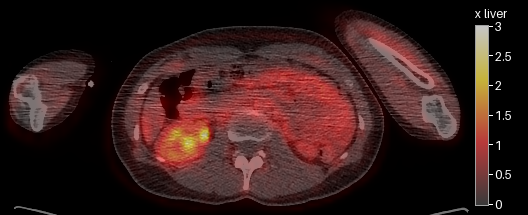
FDG PET/CT, axial slice; fused image.
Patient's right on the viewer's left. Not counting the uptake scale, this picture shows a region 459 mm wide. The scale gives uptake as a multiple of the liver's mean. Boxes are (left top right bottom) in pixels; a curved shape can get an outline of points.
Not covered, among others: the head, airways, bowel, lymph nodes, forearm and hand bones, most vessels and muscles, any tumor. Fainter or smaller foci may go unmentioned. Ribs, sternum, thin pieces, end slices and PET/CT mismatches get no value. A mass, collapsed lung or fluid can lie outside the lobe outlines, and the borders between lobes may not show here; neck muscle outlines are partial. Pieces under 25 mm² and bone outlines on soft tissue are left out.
Abdomen.
[{"structure": "left kidney", "location": "(296 142 318 158)", "uptake": "mean uptake 0.9 times the liver's"}, {"structure": "right kidney", "location": "(155 119 204 160)", "uptake": "mean uptake 1.5 times the liver's"}, {"structure": "liver", "location": "(141 87 164 145)"}, {"structure": "aorta", "location": "(256 99 266 109)"}, {"structure": "left deep back muscles", "location": "(254 162 317 195)", "uptake": "mean uptake 0.2 times the liver's"}, {"structure": "right deep back muscles", "location": "(178 162 242 193)", "uptake": "mean uptake 0.2 times the liver's"}, {"structure": "left psoas", "location": "(272 128 288 152)"}, {"structure": "right psoas", "location": "(210 128 225 152)"}, {"structure": "right humerus", "location": "(14 75 46 130)", "uptake": "mean uptake 0.2 times the liver's"}, {"structure": "vertebra", "location": "(227 131 260 141) and (235 156 262 189)"}, {"structure": "right ribs", "location": "(137 85 146 93) and (133 125 137 139)"}, {"structure": "left rib", "location": "(360 117 363 129)"}]
Increased uptake in or close to the right kidney lies at (184 138 192 146) and (200 130 208 139); brightest of these: peak uptake 2.7 times the liver's mean.